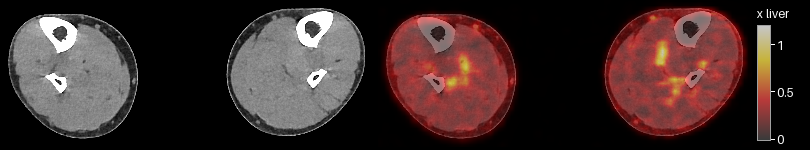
PET/CT with FDG, axial view; left: CT; right: fused PET/CT.
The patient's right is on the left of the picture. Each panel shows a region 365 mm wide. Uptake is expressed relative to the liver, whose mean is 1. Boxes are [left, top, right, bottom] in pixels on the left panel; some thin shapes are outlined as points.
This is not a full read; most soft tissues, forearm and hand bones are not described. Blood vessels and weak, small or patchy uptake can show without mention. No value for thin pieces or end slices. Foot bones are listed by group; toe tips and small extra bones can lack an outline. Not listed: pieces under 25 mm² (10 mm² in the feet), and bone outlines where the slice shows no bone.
The slice passes through the lower legs.
| Structure | Location | Uptake |
|---|---|---|
| left fibula | [308, 68, 326, 87] | - |
| right fibula | [46, 72, 66, 91] | - |
| left tibia | [296, 11, 334, 47] | mean uptake 0.1 times the liver's |
| right tibia | [40, 16, 77, 51] | mean uptake 0.1 times the liver's |